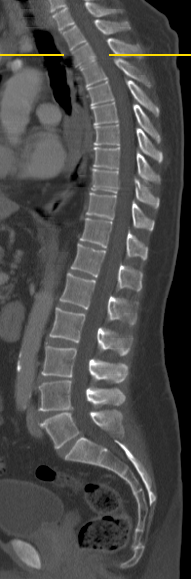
Sagittal CT along the spine; the yellow line, broken over the vertebra, marks the level of the next picture.
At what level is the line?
The line runs through the body of T3.
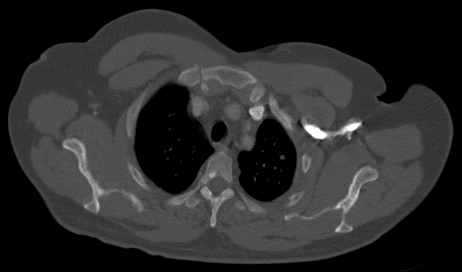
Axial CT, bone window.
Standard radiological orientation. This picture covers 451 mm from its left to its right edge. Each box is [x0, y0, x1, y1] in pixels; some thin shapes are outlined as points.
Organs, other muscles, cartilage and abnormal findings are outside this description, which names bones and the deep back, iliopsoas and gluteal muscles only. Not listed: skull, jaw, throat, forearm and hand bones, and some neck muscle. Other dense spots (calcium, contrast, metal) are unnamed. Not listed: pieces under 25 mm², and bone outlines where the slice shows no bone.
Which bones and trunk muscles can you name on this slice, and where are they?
T3 vertebra: [204, 151, 230, 181] and outline 201,192 207,193 213,198 217,198 224,193 234,193 232,197 222,201 217,208 214,226 210,224 211,202. Part of T4 at [185, 198, 198, 206] and [201, 187, 210, 194] and [236, 202, 243, 209] and [222, 188, 232, 194]. Left 1st rib at [270, 98, 292, 129]. The left 2nd rib is at [302, 156, 309, 172]. Left 3rd rib: [287, 193, 301, 206]. Left 4th rib at [245, 200, 260, 211]. The right 1st rib is at [178, 71, 187, 84]. The right 2nd rib is at [127, 96, 143, 137]. The right 3rd rib is at [128, 165, 147, 189]. Right 4th rib at [170, 179, 201, 204]. Sternum: [201, 66, 256, 87]. Left clavicle at [249, 84, 263, 102]. Right clavicle at [201, 83, 207, 91]. Left scapula: outline 366,165 374,167 378,176 360,188 359,199 346,216 352,227 350,230 335,230 342,217 337,210 327,210 312,218 285,218 287,213 308,216 332,206 346,193 355,172. The right scapula is at outline 71,135 84,140 88,162 95,176 106,185 134,193 141,209 123,192 116,193 115,190 99,199 103,211 84,206 91,188 78,170 75,155 62,145. Left deep back muscles: [219, 202, 249, 226]. Right deep back muscles at [179, 202, 209, 224].